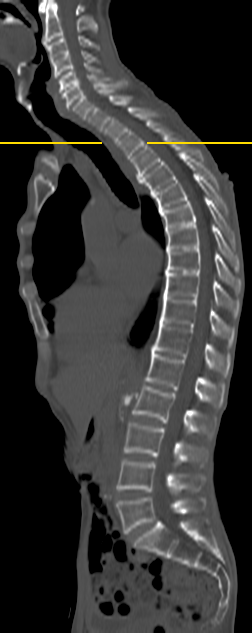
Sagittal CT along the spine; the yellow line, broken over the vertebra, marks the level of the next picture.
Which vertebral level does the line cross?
Level: T3.
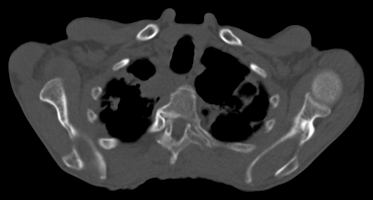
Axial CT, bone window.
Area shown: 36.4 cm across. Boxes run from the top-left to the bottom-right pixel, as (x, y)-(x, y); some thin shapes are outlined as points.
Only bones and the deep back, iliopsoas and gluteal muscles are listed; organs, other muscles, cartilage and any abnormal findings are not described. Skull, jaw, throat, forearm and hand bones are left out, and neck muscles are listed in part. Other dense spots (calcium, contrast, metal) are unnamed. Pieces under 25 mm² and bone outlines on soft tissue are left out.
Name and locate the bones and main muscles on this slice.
The part of T2 is at (178, 85)-(194, 92). T3 vertebra at (161, 91)-(197, 120). Part of T4 at outline (167, 119) (171, 121) (171, 136) (175, 141) (180, 140) (189, 124) (208, 146) (203, 149) (197, 143) (186, 144) (180, 148) (174, 163) (170, 163) (172, 151) (157, 141) (166, 129). Left 1st rib: (250, 64)-(265, 76). The left 2nd rib is at (269, 94)-(277, 107). Left 3rd rib: (264, 119)-(274, 132). Left 4th rib at (218, 142)-(254, 152) and (194, 118)-(216, 143). The right 1st rib is at (114, 59)-(128, 70). Right 2nd rib: (92, 87)-(102, 100). Right 3rd rib: (87, 110)-(97, 123). The right 4th rib is at (100, 137)-(117, 149) and (148, 117)-(162, 132). Left clavicle at (219, 28)-(242, 46). The right clavicle is at (135, 23)-(158, 41). Left humerus at (307, 69)-(342, 106). The left scapula is at outline (306, 93) (317, 102) (328, 105) (330, 112) (314, 120) (314, 134) (296, 153) (297, 166) (287, 174) (275, 174) (293, 156) (291, 149) (298, 144) (296, 140) (286, 140) (259, 158) (252, 167) (249, 182) (247, 168) (291, 127) (291, 118) (302, 106). Right scapula at outline (55, 78) (63, 82) (70, 120) (91, 136) (105, 160) (103, 178) (91, 161) (94, 155) (84, 140) (77, 140) (77, 151) (89, 166) (76, 169) (63, 160) (63, 156) (71, 151) (70, 137) (59, 123) (55, 109) (39, 97) (44, 85) and (97, 138)-(109, 149). Left deep back muscles: (180, 145)-(206, 166). Right deep back muscles at (141, 145)-(169, 167).